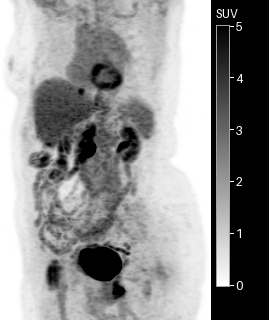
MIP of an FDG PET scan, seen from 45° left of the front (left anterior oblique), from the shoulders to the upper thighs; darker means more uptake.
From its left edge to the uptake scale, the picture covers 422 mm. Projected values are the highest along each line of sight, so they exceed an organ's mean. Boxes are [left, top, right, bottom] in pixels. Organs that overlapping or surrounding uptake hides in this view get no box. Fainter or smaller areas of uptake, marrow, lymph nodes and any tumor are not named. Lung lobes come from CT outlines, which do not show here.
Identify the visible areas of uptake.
| Structure | Location | Uptake |
|---|---|---|
| heart | [60, 51, 125, 97] | peak above SUV 5, the top of the scale |
| liver | [30, 77, 100, 160] | projected value about SUV 3.5 |
| spleen | [112, 96, 154, 146] | projected value about SUV 2.7 |
| right kidney | [69, 121, 99, 168] | peak above SUV 5, the top of the scale |
| left kidney | [114, 125, 141, 168] | peak above SUV 5, the top of the scale |
| urinary bladder | [65, 243, 123, 282] | peak above SUV 5, the top of the scale |
There is a focus of increased uptake over the right lower lobe (peak above SUV 5, the top of the scale), at [78, 88, 83, 94]. There is a focus of increased uptake over the right gluteus medius (peak above SUV 5, the top of the scale), at [46, 266, 58, 284].
Further areas of uptake project over the abdomen or pelvis at [111, 280, 126, 299], [56, 155, 67, 164] and [39, 156, 48, 166]; brightest of these: peak above SUV 5, the top of the scale.